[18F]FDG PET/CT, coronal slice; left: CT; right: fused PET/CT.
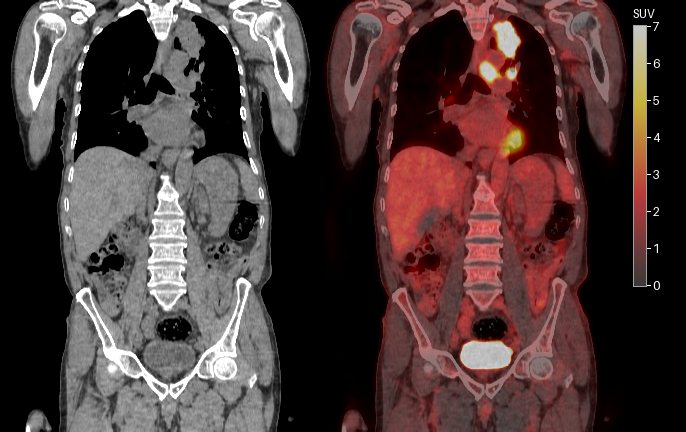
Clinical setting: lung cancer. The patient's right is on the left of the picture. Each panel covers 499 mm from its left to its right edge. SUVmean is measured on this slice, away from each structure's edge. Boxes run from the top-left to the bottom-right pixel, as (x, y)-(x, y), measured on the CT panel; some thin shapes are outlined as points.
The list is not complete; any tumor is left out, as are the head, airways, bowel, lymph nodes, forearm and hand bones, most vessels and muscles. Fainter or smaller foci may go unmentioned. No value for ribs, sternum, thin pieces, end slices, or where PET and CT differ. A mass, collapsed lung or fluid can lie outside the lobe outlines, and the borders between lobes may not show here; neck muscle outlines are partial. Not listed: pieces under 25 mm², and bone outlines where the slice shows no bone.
The plane lies in the middle of the trunk.
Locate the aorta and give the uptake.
At (174, 149)-(192, 192) and (169, 53)-(187, 71); mean SUV 2.1.
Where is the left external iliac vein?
At (195, 341)-(203, 350).
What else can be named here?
Right iliac artery: (136, 330)-(140, 336)
Liver: (69, 146)-(142, 261); mean SUV 2.4
Left ribs: (181, 0)-(199, 11) and (174, 16)-(176, 20) and (219, 26)-(226, 34) and (233, 47)-(238, 53) and (238, 67)-(242, 75) and (239, 86)-(244, 96) and (240, 107)-(245, 120) and (243, 132)-(249, 147) and (249, 158)-(256, 173) and (259, 188)-(262, 199) and (260, 216)-(263, 227)
Left scapula: (233, 9)-(257, 39) and (261, 0)-(279, 10); mean SUV 0.9
Right gluteus medius: (67, 313)-(84, 364); mean SUV 0.7
Left gluteus medius: (246, 293)-(269, 364); mean SUV 0.8
Lower lobe of the right lung: outline (138, 126) (140, 126) (146, 139) (146, 145) (137, 154) (130, 154) (126, 150) (112, 147) (111, 145) (94, 145) (93, 147) (84, 148) (74, 159) (75, 148) (85, 144) (103, 144) (107, 140) (133, 139) (138, 132) and (151, 162)-(154, 166); mean SUV 0.8
Right ribs: (118, 4)-(144, 17) and (93, 28)-(101, 34) and (83, 46)-(88, 52) and (78, 63)-(82, 71) and (77, 83)-(81, 90) and (75, 105)-(79, 117) and (71, 132)-(76, 148) and (68, 167)-(72, 182) and (65, 198)-(67, 210) and (65, 227)-(69, 231)
Left external iliac artery: (197, 337)-(201, 340)
Pancreas: (199, 191)-(208, 211); mean SUV 1.4
Upper lobe of the left lung: (185, 16)-(243, 143) and (174, 37)-(179, 48); mean SUV 0.5
Right clavicle: (59, 0)-(93, 17); mean SUV 1.0
Gallbladder: (112, 221)-(121, 229)
Left atrium: (144, 107)-(188, 143); mean SUV 1.9
Right femur: (107, 362)-(117, 373)
Left iliac artery: (186, 304)-(192, 315)
Pulmonary artery: (177, 79)-(192, 90) and (129, 105)-(148, 117); mean SUV 1.7
Middle lobe of the right lung: (75, 119)-(137, 147); mean SUV 0.7
Right iliac vein: (144, 297)-(153, 310) and (133, 335)-(140, 347); mean SUV 1.8
IVC: outline (151, 146) (152, 148) (155, 146) (160, 148) (156, 159) (148, 162) (150, 173) (146, 183) (144, 210) (141, 215) (136, 213) (136, 198) (141, 189) (141, 177) (143, 176) (139, 160) (141, 159) (141, 153); mean SUV 1.9
Left gluteus minimus: (238, 316)-(254, 366); mean SUV 0.8
Vertebrae (parts of 9 levels): (144, 0)-(181, 18) and (152, 19)-(171, 36) and (157, 37)-(165, 39) and (158, 176)-(175, 196) and (154, 195)-(182, 215) and (149, 220)-(185, 238) and (148, 244)-(185, 262) and (147, 265)-(185, 285) and (150, 290)-(184, 308); mean SUV 2.0
Bladder: (144, 341)-(194, 371); peak above the display maximum of SUV 7
Right scapula: (40, 2)-(60, 13) and (71, 11)-(86, 24); mean SUV 1.1
Spleen: (235, 160)-(257, 199); mean SUV 2.2
Left pelvic bone: outline (239, 277) (243, 277) (249, 283) (249, 287) (235, 335) (235, 355) (221, 357) (215, 364) (212, 377) (201, 378) (195, 373) (187, 381) (178, 396) (172, 398) (169, 394) (169, 386) (189, 375) (205, 351) (221, 338) (229, 324) (237, 303) (236, 283); mean SUV 1.0
Left iliopsoas muscle: outline (187, 225) (189, 225) (195, 237) (196, 245) (206, 270) (212, 312) (216, 318) (220, 318) (226, 312) (233, 293) (236, 295) (234, 312) (218, 340) (212, 345) (206, 345) (203, 340) (188, 301) (186, 276) (188, 264) (186, 255) (188, 243) and (222, 381)-(239, 401); mean SUV 0.7
Left humerus: (254, 11)-(292, 101); mean SUV 0.4
Heart muscle: (194, 133)-(202, 143); SUV up to 6.2 here
Left adrenal: (191, 188)-(196, 204)
Upper lobe of the right lung: (77, 11)-(156, 132); mean SUV 0.3
Right humerus: (29, 12)-(65, 110); mean SUV 0.4
Right iliac bone, acetabulum and pubis: outline (82, 288) (88, 288) (93, 306) (115, 347) (135, 355) (145, 371) (167, 386) (167, 394) (162, 399) (159, 398) (143, 377) (134, 378) (126, 375) (112, 359) (104, 354) (102, 342) (93, 320) (76, 298) (77, 293); mean SUV 1.1
Stomach with its contents: (196, 156)-(237, 222); mean SUV 1.9
Left femur: (214, 356)-(236, 380) and (249, 374)-(255, 387); mean SUV 0.5
Right gluteus minimus: (83, 313)-(96, 355); mean SUV 0.7
Lower lobe of the left lung: (193, 137)-(248, 162); mean SUV 0.8
Left iliac vein: (175, 299)-(185, 308)
Left clavicle: (230, 0)-(256, 10)
Right iliopsoas muscle: outline (141, 242) (145, 242) (147, 251) (145, 296) (140, 319) (132, 335) (130, 345) (125, 350) (122, 350) (116, 345) (97, 312) (96, 306) (115, 323) (121, 319) (124, 295) and (97, 379)-(115, 396); mean SUV 0.6
Increased uptake in the chest, left of the midline, next to the upper lobe of the left lung covers (176, 21)-(204, 57) (peak above the display maximum of SUV 7). A focus of increased uptake lies in the chest, near the midline, next to the aorta and the pulmonary artery, at (163, 61)-(186, 83); peak above the display maximum of SUV 7. A focus of increased uptake lies in the chest, left of the midline, next to the upper lobe of the left lung and the pulmonary artery, at (189, 67)-(200, 80); peak above the display maximum of SUV 7.